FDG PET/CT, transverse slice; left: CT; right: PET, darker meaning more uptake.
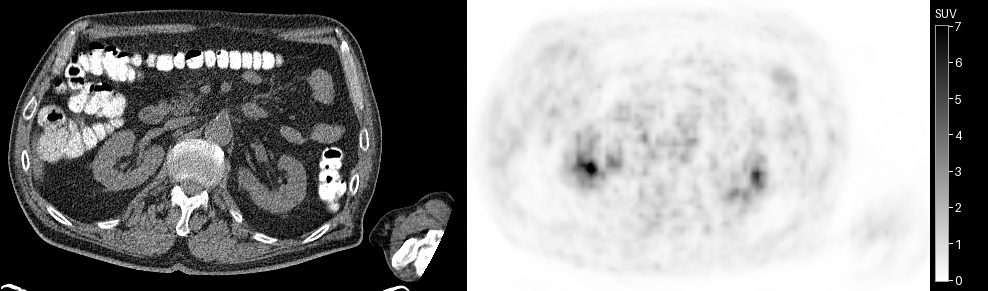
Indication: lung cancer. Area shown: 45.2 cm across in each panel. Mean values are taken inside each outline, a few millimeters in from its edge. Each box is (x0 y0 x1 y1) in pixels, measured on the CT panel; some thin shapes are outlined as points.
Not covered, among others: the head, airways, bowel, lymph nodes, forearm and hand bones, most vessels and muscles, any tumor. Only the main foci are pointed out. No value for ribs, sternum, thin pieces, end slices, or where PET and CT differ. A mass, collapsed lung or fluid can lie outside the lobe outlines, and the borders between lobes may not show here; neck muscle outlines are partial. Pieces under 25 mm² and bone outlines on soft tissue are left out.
Abdominal level.
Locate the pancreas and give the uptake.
At (168 92 199 114); mean SUV 1.1.
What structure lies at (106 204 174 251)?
Right paraspinal muscles, mean SUV 0.6.
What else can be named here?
Right kidney: (92 132 164 189); mean SUV 2.3
Right ribs: (23 98 36 117) and (22 150 28 169) and (48 205 70 223) and (98 221 117 228)
Left kidney: (239 155 305 212); mean SUV 2.0
Liver: (32 158 42 177)
Vertebrae (parts of two levels): (172 139 222 163) and (171 185 181 206) and (175 192 201 235) and (202 192 207 206); mean SUV 1.3
IVC: (165 118 188 128)
Left paraspinal muscles: (192 210 256 260); mean SUV 0.6
Aorta: (205 118 233 144); mean SUV 1.6
Left ribs: (360 129 368 149) and (349 175 358 192) and (305 224 328 241) and (255 235 276 241)
Left humerus: (392 229 442 267); mean SUV 0.2
On PET there is increased uptake at (285 170 293 183), in or next to the left kidney (SUV up to 6.0 here). Increased uptake in or close to the right kidney lies at (110 158 130 177); peak above the display maximum of SUV 7.